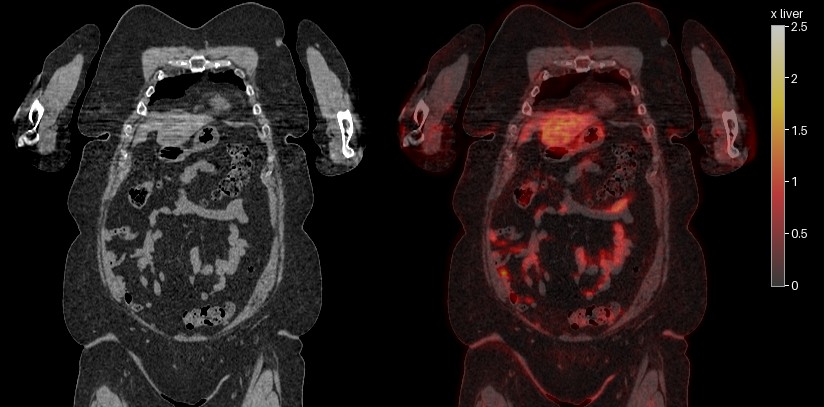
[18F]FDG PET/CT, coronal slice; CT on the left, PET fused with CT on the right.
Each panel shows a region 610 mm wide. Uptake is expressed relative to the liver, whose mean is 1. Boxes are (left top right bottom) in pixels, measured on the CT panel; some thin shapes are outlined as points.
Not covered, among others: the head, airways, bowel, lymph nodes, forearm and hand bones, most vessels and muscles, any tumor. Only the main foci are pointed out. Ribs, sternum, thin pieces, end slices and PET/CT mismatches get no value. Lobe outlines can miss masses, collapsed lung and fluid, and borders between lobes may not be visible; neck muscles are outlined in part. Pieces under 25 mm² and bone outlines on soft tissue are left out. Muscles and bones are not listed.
The plane lies in the front part of the trunk.
Structures:
- Liver: (132 113 210 147); here 1.0 times the whole liver's mean
- Right middle lobe: (150 79 195 104); mean uptake 0.1 times the liver's
- Left upper lobe: (209 72 243 90)
- Right upper lobe: (178 75 198 81)
- Stomach: (159 126 219 163); mean uptake 0.5 times the liver's
- Right ventricle: (211 94 231 110)